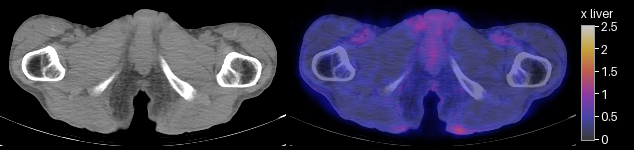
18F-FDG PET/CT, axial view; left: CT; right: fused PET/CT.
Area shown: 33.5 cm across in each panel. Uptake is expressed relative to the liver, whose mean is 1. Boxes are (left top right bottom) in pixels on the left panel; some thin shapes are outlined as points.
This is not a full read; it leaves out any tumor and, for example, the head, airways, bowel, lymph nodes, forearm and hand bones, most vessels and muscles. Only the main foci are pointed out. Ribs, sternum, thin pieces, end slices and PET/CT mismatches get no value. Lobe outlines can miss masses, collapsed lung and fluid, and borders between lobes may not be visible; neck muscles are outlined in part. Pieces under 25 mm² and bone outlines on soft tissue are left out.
Pelvis.
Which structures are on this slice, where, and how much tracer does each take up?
Outlined structures:
Left gluteus maximus: (167 93 237 132); mean uptake 0.3 times the liver's
Right gluteus maximus: (41 86 110 128); mean uptake 0.3 times the liver's
Left iliopsoas: (218 46 228 55)
Right iliopsoas: (58 47 62 52)
Left inferior pubic (ischiopubic) ramus and ischium: outline 159,57 177,78 192,87 195,91 192,99 185,99 173,88 163,71; mean uptake 0.3 times the liver's
Right inferior pubic (ischiopubic) ramus and ischium: (94 75 113 93)
Left femur: (217 52 261 87); mean uptake 0.3 times the liver's
Right femur: (21 46 64 81); mean uptake 0.3 times the liver's